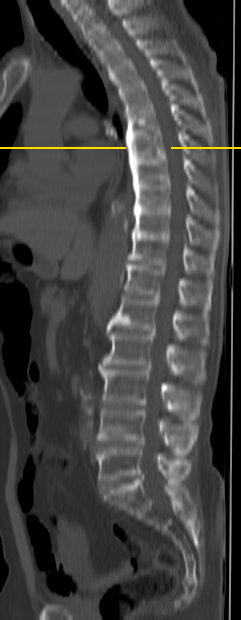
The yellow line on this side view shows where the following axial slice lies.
Level: T7.
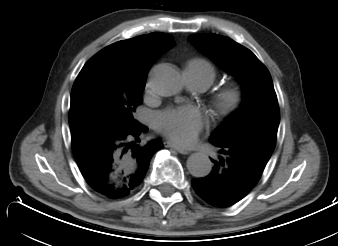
CT, axial slice, soft-tissue window.
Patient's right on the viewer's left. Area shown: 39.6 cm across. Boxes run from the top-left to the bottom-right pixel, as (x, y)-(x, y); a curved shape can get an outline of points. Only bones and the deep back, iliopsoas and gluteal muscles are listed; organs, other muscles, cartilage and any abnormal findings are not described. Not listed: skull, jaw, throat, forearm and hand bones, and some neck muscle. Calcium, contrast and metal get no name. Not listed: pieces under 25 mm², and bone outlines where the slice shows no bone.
Structures:
- T7 vertebra: (151, 151)-(183, 188) and outline (150, 192) (156, 193) (163, 198) (179, 195) (182, 199) (174, 202) (164, 214) (160, 204) (150, 197)
- Left 3rd rib: (238, 38)-(262, 60)
- Left 4th rib: (274, 83)-(283, 105)
- Left 5th rib: (277, 123)-(284, 143)
- Left 6th rib: (263, 159)-(275, 182)
- Left 7th rib: outline (251, 194) (250, 200) (239, 211) (231, 215) (224, 214) (230, 207)
- Right 4th rib: (71, 60)-(83, 79)
- Right 5th rib: (62, 95)-(69, 112)
- Right 6th rib: (62, 126)-(69, 147)
- Right 7th rib: (70, 162)-(88, 193)
- Right 8th rib: (128, 181)-(149, 201)
- Sternum: (168, 19)-(200, 31)
- Left scapula: outline (303, 162) (305, 166) (298, 179) (289, 181) (278, 191) (265, 198) (257, 198) (260, 195) (269, 195) (281, 187) (289, 179) (293, 169)
- Right scapula: outline (36, 155) (45, 159) (56, 178) (62, 184) (72, 188) (79, 188) (81, 191) (72, 190) (59, 183) (50, 172) (41, 171) (36, 161)
- Left deep back muscles: (169, 204)-(198, 223)
- Right deep back muscles: (131, 201)-(160, 220)